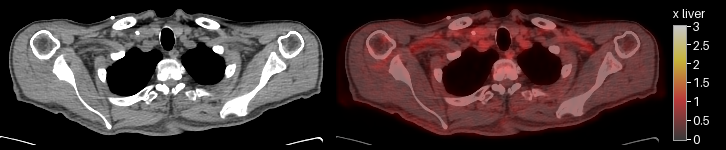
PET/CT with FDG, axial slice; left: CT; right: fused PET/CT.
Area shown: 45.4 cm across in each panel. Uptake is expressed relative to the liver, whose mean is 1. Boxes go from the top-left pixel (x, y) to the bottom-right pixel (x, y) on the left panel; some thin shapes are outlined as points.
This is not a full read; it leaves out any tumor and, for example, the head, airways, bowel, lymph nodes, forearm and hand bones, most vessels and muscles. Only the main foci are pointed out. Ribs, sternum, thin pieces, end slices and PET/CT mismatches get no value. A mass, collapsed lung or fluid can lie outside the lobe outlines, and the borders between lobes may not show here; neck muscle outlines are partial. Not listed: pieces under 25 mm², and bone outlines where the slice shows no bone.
The slice passes through the thoracic inlet.
| Structure | Location | Uptake |
|---|---|---|
| left upper lobe | (183, 47) to (222, 82) | mean uptake 0.1 times the liver's |
| right upper lobe | (108, 50) to (159, 94) | mean uptake 0.1 times the liver's |
| left thyroid lobe | (167, 24) to (182, 36) | - |
| right thyroid lobe | (152, 26) to (160, 34) | - |
| left deep back muscles | (174, 93) to (195, 112) | mean uptake 0.5 times the liver's |
| right deep back muscles | (143, 94) to (167, 113) | mean uptake 0.5 times the liver's |
| left clavicle | (196, 18) to (219, 29) | mean uptake 0.5 times the liver's |
| right clavicle | (113, 17) to (135, 29) | mean uptake 0.5 times the liver's |
| left humerus | (277, 31) to (304, 60) | mean uptake 0.4 times the liver's |
| right humerus | (30, 30) to (59, 59) | mean uptake 0.5 times the liver's |
| left scapula | outline (272, 52) (280, 56) (285, 67) (269, 77) (249, 101) (244, 114) (229, 113) (223, 117) (221, 110) (227, 101) (249, 92) (258, 84) (262, 69) | mean uptake 0.4 times the liver's |
| right scapula | outline (61, 55) (72, 72) (79, 96) (88, 106) (104, 117) (110, 125) (109, 128) (99, 114) (90, 110) (82, 102) (74, 87) (60, 79) (53, 71) (55, 60) | mean uptake 0.4 times the liver's |
| vertebrae (parts of two levels) | (157, 60) to (180, 80) and (176, 83) to (183, 88) and (175, 84) to (184, 93) and (156, 84) to (167, 91) and (145, 91) to (156, 102) and (186, 91) to (195, 99) | mean uptake 0.7 times the liver's |
| right ribs | (111, 51) to (123, 59) and (98, 69) to (105, 81) and outline (149, 86) (152, 87) (143, 99) (127, 105) (113, 103) (109, 99) (110, 97) (112, 99) (121, 99) (122, 97) (132, 96) | - |
| left ribs | (213, 46) to (222, 53) and (225, 65) to (234, 77) and (195, 89) to (208, 95) | - |